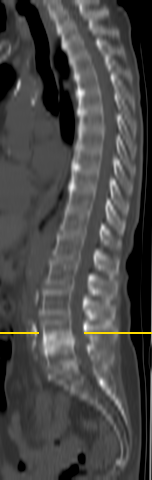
Sagittal CT along the spine; the yellow line, broken over the vertebra, marks the level of the next picture.
Level: L4.
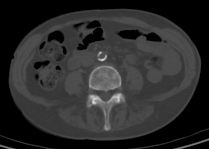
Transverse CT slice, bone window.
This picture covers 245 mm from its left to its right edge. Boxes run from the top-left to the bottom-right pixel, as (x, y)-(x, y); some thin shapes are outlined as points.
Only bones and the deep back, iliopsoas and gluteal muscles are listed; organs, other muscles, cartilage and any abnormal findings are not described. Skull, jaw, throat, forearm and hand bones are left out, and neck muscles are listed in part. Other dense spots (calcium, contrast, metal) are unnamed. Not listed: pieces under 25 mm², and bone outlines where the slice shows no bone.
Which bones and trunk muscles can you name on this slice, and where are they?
Labeled structures:
- L4 vertebra: (89, 66)-(120, 90) and outline (114, 95) (118, 96) (120, 101) (111, 107) (108, 113) (109, 128) (105, 129) (102, 108) (96, 104) (90, 104) (95, 96) (106, 102)
- Part of L5: (86, 95)-(94, 106) and (117, 93)-(124, 101)
- Left deep back muscles: (112, 104)-(151, 129)
- Right deep back muscles: (60, 107)-(102, 130)
- Left psoas: (125, 66)-(142, 90)
- Right psoas: (65, 71)-(82, 93)